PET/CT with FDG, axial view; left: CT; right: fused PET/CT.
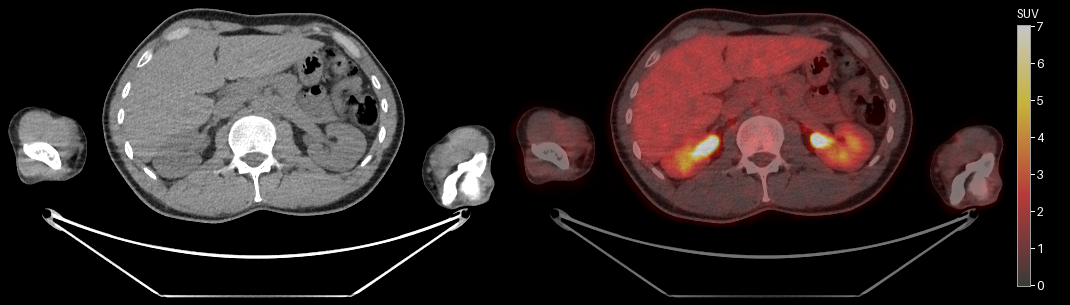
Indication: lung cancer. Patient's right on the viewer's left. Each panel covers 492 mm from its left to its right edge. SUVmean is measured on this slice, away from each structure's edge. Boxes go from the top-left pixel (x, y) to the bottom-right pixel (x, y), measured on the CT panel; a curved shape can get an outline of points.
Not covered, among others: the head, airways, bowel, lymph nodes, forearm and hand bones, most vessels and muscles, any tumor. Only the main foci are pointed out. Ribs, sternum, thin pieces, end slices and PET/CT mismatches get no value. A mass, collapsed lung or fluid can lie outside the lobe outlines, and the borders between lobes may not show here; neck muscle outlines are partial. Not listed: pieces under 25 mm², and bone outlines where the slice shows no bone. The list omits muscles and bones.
The slice passes through the abdomen.
Left kidney (308, 123) to (365, 168): mean SUV 2.9, above the liver. Right kidney (154, 132) to (197, 177): mean SUV 3.1, above the liver. The liver is at (126, 31) to (322, 159), mean SUV 2.0. Pancreas, (235, 74) to (299, 100), mean SUV 1.4, below the liver. Stomach with its contents (295, 52) to (322, 84): mean SUV 1.1, below the liver. Aorta at (251, 97) to (268, 111). The IVC is at (214, 95) to (240, 116), mean SUV 1.4, below the liver.
Increased uptake in or close to the left kidney lies at (302, 133) to (324, 147) and (332, 153) to (337, 158); highest among them: peak above the display maximum of SUV 7. On PET there is increased uptake at (173, 135) to (211, 169), in or next to the right kidney (peak above the display maximum of SUV 7).